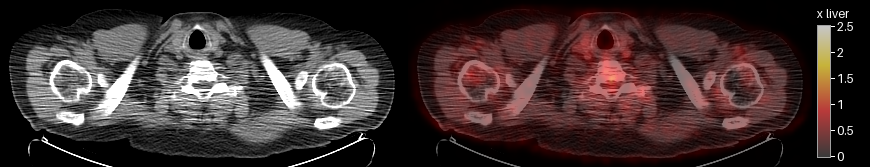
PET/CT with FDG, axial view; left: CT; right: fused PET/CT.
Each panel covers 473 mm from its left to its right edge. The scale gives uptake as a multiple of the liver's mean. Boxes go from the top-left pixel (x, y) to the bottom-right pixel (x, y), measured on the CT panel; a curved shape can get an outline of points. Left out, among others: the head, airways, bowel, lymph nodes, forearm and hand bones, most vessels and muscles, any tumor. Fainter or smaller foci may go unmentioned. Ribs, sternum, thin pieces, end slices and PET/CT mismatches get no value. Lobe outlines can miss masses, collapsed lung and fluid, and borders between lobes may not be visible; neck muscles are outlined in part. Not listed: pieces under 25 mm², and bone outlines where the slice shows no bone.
Lower neck.
Left lobe of the thyroid at (213, 34) to (218, 47). Right lobe of the thyroid: (173, 37) to (180, 51). Left paraspinal muscles (part), (211, 95) to (231, 120), about 0.5 x liver. The right paraspinal muscles (part) are at (174, 95) to (196, 120), about 0.4 x liver. The left clavicle is at outline (266, 60) (302, 99) (302, 106) (291, 109) (285, 103) (268, 71), about 0.4 x liver. The right clavicle is at outline (131, 66) (133, 68) (129, 80) (115, 107) (105, 115) (94, 113) (96, 104) (105, 92), about 0.4 x liver. The left humerus is at (312, 63) to (355, 107), about 0.2 x liver. Right humerus, (50, 60) to (91, 102), about 0.4 x liver. Left scapula at (315, 115) to (340, 127) and (296, 73) to (306, 91). Right scapula at (57, 109) to (83, 123) and (99, 75) to (106, 86). Vertebrae (parts of three levels) (192, 61) to (209, 65) and (175, 64) to (229, 100) and (214, 83) to (236, 95): about 0.8 x liver. Left rib at (236, 85) to (242, 90).